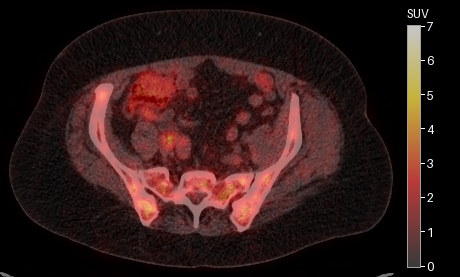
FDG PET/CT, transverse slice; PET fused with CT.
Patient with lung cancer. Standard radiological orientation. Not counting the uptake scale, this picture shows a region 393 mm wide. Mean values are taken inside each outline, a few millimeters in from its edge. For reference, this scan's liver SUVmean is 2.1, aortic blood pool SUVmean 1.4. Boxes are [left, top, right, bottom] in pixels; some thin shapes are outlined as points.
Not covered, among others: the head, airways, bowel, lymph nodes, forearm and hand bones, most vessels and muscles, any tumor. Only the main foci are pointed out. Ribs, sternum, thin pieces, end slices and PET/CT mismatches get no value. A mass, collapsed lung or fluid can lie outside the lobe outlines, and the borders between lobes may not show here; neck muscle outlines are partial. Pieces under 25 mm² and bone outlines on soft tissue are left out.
Pelvic level.
Structures:
Left iliac artery: [242, 133, 248, 142]
Right iliac artery: [159, 135, 166, 143]
Left iliac vein: [225, 153, 243, 165]
Right iliac vein: [159, 143, 171, 154]
Left paraspinal muscles: [201, 212, 229, 234]; mean SUV 0.6
Right paraspinal muscles: [158, 207, 191, 232]; mean SUV 0.5
Left gluteus maximus: outline 312,187 318,187 317,194 297,208 268,222 259,222 262,213; mean SUV 0.5
Left gluteus medius: outline 319,101 326,104 337,124 337,160 325,174 316,175 277,202 269,202 267,198 282,176 298,166 312,151 316,103; mean SUV 0.8
Right gluteus medius: outline 73,133 80,136 84,146 120,179 131,196 131,202 122,202 76,169 67,149 67,138; mean SUV 0.7
Left gluteus minimus: [289, 101, 315, 166]; mean SUV 0.9
Right gluteus minimus: [84, 107, 97, 152]
Left iliopsoas muscle: [245, 96, 291, 166]; mean SUV 1.0
Right iliopsoas muscle: [104, 118, 158, 168]; mean SUV 0.9
Left iliac bone: outline 293,93 298,98 300,146 275,176 248,228 238,231 230,219 233,203 249,191 256,173 271,166 281,155 289,132; mean SUV 2.4
Right iliac bone: outline 105,83 112,84 112,91 104,109 104,138 122,164 140,170 138,182 154,198 158,210 149,225 141,222 124,179 90,137 96,87; mean SUV 2.4
Sacrum: [139, 167, 251, 223]; mean SUV 2.5